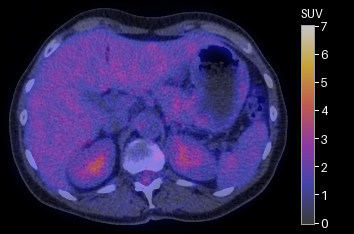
PET/CT with FDG, axial slice; PET fused with CT.
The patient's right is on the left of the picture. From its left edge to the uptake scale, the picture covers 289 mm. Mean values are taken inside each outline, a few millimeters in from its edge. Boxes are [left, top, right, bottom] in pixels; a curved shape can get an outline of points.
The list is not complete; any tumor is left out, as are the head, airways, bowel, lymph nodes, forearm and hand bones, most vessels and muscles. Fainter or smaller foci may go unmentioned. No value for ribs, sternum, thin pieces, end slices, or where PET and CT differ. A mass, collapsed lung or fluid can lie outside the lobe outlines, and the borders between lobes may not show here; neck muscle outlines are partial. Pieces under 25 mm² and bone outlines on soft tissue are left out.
Abdominal level.
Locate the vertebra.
At [124, 148, 163, 172] and [135, 179, 159, 207].
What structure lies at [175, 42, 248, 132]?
Stomach with its contents, mean SUV 0.9.
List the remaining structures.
Gallbladder: [86, 93, 94, 98]
Right ribs: [44, 41, 57, 55] and [26, 79, 33, 90] and [20, 110, 26, 123] and [26, 150, 36, 167] and [97, 185, 115, 192] and [58, 190, 74, 198]
IVC: [101, 111, 127, 132]; mean SUV 1.2
Portal or splenic vein: [109, 96, 130, 106]
Aorta: [135, 115, 162, 137]; mean SUV 1.5
Left ribs: [265, 75, 271, 86] and [271, 107, 276, 120] and [263, 142, 270, 158] and [177, 180, 193, 184] and [215, 187, 233, 195]
Left adrenal: [169, 122, 177, 134]
Left paraspinal muscles: [155, 185, 211, 211]; mean SUV 0.7
Right kidney: [67, 139, 114, 186]; mean SUV 2.5
Right paraspinal muscles: [84, 190, 143, 214]; mean SUV 0.8
Liver: [27, 30, 216, 187]; mean SUV 2.0
Spleen: [217, 122, 267, 187]; mean SUV 1.8
Pancreas: [152, 85, 197, 124]; mean SUV 2.0
Left kidney: [169, 135, 214, 180]; mean SUV 2.4